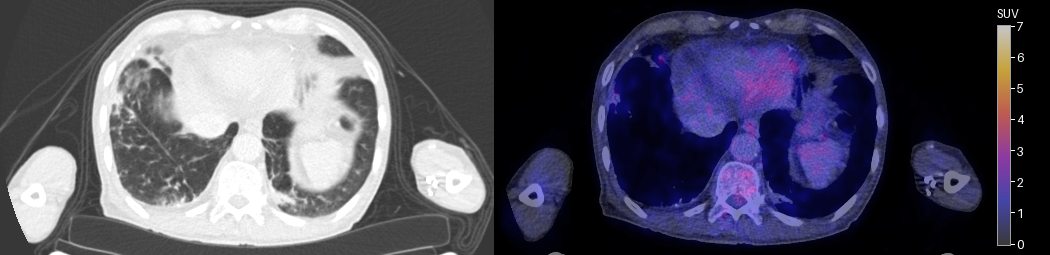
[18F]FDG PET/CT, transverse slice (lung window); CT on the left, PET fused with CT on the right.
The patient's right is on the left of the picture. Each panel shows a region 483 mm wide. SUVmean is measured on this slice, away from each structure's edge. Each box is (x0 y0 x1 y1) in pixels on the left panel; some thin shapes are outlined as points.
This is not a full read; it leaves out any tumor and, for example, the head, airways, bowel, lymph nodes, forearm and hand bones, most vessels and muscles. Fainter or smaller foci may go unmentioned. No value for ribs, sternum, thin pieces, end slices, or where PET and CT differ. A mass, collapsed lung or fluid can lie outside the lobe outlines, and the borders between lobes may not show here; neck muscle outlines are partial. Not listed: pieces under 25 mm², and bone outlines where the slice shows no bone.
Lower chest and upper abdomen.
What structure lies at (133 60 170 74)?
Right middle lobe.
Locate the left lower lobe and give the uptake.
Outline 354,75 367,78 373,84 376,97 378,131 372,168 366,180 343,206 324,216 283,211 279,204 295,212 295,199 299,198 292,186 288,193 282,192 268,179 267,149 262,143 263,118 267,113 282,112 293,121 287,143 292,182 313,192 327,190 351,168 354,144 362,131 356,112 337,97 342,80; SUVmean 0.6.
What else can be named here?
Right lower lobe: (110 69 238 208); SUVmean 0.5
Left ribs: (364 61 376 82) and (379 106 384 126) and (374 149 379 169) and (334 195 358 220) and (262 196 265 204) and (274 211 304 225)
Left upper lobe: (317 35 350 56)
Vertebra: (210 161 262 223); SUVmean 2.0
Stomach: (293 64 329 137); SUVmean 1.2
Left humerus: (446 171 470 192); SUVmean 0.3
Right deep back muscles: (177 217 233 234); SUVmean 1.2
Aorta: (231 133 261 160); SUVmean 1.5
Right ribs: (105 61 115 83) and (100 106 105 129) and (105 146 110 168) and (126 197 147 216) and (187 205 206 216)
Liver: (273 83 292 106) and (179 93 202 114)
Left deep back muscles: (242 218 295 237); SUVmean 1.0
Right ventricle: (216 50 276 89); SUVmean 1.4
Spleen: (299 141 344 185); SUVmean 1.8
Right humerus: (21 184 45 206); SUVmean 0.8
Inferior vena cava: (188 112 227 136); SUVmean 1.3